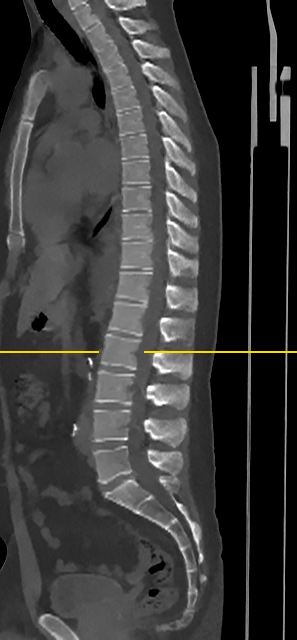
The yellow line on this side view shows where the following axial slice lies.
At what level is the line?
The line runs through the body of L2.
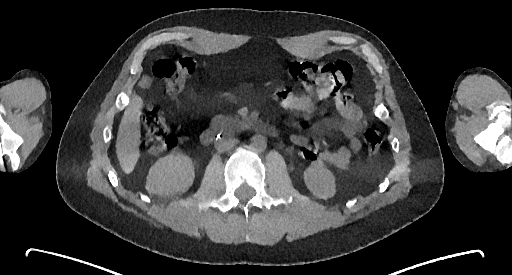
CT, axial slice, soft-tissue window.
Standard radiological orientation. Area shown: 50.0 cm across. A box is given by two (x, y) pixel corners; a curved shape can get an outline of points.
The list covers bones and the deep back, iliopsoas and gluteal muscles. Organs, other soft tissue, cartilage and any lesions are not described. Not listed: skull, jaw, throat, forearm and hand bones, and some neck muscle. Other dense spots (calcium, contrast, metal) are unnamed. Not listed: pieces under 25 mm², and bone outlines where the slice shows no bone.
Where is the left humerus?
At (476, 115)-(510, 152).
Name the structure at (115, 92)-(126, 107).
Right rib 9.
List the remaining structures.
Left rib 10: (392, 139)-(397, 151)
Right rib 11: (109, 172)-(117, 185)
Right paraspinal muscles: (158, 208)-(243, 241)
Left rib 9: (375, 105)-(388, 118)
Left psoas muscle: (266, 154)-(291, 192)
Right humerus: (0, 116)-(22, 167)
Left rib 11: (380, 179)-(388, 192)
Left paraspinal muscles: (252, 203)-(334, 242)
Right psoas muscle: (201, 159)-(222, 195)
L2: outline (239, 150) (254, 153) (260, 159) (263, 190) (267, 196) (291, 199) (289, 203) (269, 206) (249, 204) (246, 224) (244, 204) (258, 192) (246, 181) (232, 191) (238, 201) (235, 206) (228, 209) (202, 206) (226, 192) (224, 170) (230, 156)
Right rib 12: (141, 196)-(150, 202)
Left rib 12: (346, 200)-(356, 205)
Right rib 10: (103, 128)-(110, 141)